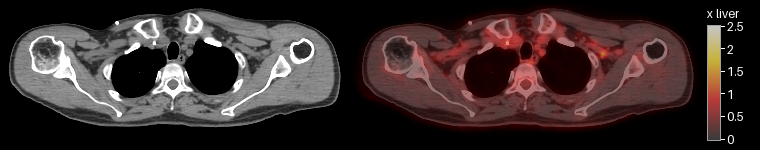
18F-FDG PET/CT, axial slice; CT on the left, PET fused with CT on the right.
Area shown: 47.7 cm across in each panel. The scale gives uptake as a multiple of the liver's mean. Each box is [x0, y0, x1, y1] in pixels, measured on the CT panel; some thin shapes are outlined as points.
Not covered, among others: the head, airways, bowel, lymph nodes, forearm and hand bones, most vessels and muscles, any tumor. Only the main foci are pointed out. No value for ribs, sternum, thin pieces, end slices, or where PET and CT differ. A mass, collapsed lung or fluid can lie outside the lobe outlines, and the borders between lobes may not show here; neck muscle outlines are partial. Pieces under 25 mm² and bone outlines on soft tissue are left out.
The slice passes through the chest.
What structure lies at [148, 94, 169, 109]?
Right deep back muscles, mean uptake 0.3 times the liver's.
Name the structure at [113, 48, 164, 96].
Right upper lobe, mean uptake 0.2 times the liver's.
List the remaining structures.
Vertebra: [152, 70, 192, 97]; mean uptake 0.6 times the liver's
Right humerus: [29, 35, 65, 73]; mean uptake 0.2 times the liver's
Left clavicle: [185, 14, 204, 32]; mean uptake 0.5 times the liver's
Left upper lobe: [185, 41, 236, 93]; mean uptake 0.2 times the liver's
Right ribs: [125, 44, 139, 53] and [104, 64, 112, 79] and [156, 72, 160, 80] and [109, 91, 120, 100]
Left ribs: [205, 38, 220, 46] and [235, 53, 244, 68] and [233, 80, 241, 92]
Left humerus: [290, 38, 313, 63]; mean uptake 0.1 times the liver's
Right clavicle: [133, 20, 158, 38]; mean uptake 0.4 times the liver's
Right scapula: outline 66,57 69,58 81,89 101,101 115,105 120,112 119,116 112,107 96,102 85,95 69,78 54,75; mean uptake 0.3 times the liver's
Left deep back muscles: [176, 93, 197, 111]; mean uptake 0.3 times the liver's
Left scapula: outline 280,56 290,66 290,71 285,76 273,78 266,88 239,104 232,114 222,112 223,109 260,91 266,85 271,70; mean uptake 0.4 times the liver's